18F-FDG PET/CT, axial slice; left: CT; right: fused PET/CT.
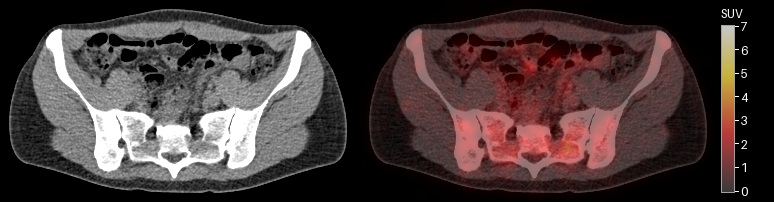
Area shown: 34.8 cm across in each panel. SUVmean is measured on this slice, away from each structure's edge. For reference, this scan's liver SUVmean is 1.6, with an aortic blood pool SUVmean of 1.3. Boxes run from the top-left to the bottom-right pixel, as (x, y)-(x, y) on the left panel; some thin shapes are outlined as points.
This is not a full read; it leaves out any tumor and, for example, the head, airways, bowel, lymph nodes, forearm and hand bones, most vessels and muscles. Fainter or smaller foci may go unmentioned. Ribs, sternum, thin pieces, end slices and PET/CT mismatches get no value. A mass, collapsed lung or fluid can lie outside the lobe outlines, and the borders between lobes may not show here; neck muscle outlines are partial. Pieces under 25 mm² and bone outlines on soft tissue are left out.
Pelvic level.
On this slice:
- Right iliac artery: (132, 74)-(137, 85)
- Left iliac vein: (204, 92)-(219, 106)
- Right iliac vein: (134, 84)-(142, 96)
- Left deep back muscles: (181, 166)-(209, 180); SUVmean 0.5
- Right deep back muscles: (130, 164)-(168, 179); SUVmean 0.7
- Left gluteus maximus: (254, 127)-(306, 168); SUVmean 0.4
- Right gluteus maximus: (49, 129)-(94, 168); SUVmean 0.3
- Left gluteus medius: (257, 60)-(320, 142); SUVmean 0.5
- Right gluteus medius: (33, 71)-(94, 143); SUVmean 0.6
- Left gluteus minimus: (292, 72)-(302, 85)
- Right gluteus minimus: (47, 54)-(69, 91)
- Left iliopsoas: outline (289, 47) (293, 52) (290, 68) (257, 102) (248, 106) (234, 105) (215, 90) (215, 78) (227, 71) (236, 72) (247, 83) (253, 83) (273, 71); SUVmean 0.5
- Right iliopsoas: (67, 60)-(134, 108); SUVmean 0.6
- Left ilium: outline (297, 31) (306, 33) (310, 40) (310, 46) (301, 56) (300, 69) (295, 78) (274, 93) (264, 106) (253, 137) (255, 153) (252, 159) (243, 167) (228, 167) (230, 126) (236, 109) (250, 111) (257, 108) (284, 78) (293, 59); SUVmean 1.6
- Right ilium: outline (58, 28) (63, 61) (72, 81) (96, 108) (117, 111) (115, 119) (120, 129) (117, 145) (123, 149) (123, 155) (112, 170) (104, 170) (96, 161) (95, 123) (89, 108) (56, 72) (55, 56) (46, 39); SUVmean 1.5
- Sacrum: (116, 111)-(232, 178); SUVmean 2.0